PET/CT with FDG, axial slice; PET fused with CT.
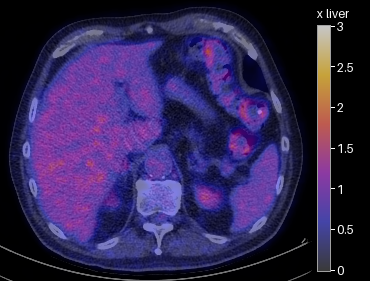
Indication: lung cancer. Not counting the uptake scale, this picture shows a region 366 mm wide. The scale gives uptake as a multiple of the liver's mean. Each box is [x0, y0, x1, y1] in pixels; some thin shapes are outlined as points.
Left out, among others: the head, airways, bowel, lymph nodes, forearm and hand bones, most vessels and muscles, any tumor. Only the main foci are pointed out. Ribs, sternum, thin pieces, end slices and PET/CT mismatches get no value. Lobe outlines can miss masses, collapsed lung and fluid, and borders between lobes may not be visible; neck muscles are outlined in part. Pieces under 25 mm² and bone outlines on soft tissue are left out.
Level of the lung bases and upper abdomen.
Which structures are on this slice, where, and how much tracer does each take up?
On this slice:
- Left adrenal gland: [187, 157, 203, 171]
- Right adrenal gland: [118, 158, 127, 180]
- Left kidney: [193, 185, 218, 209]; mean uptake 1.2 times the liver's
- Right kidney: [109, 202, 116, 207]
- Liver: [31, 40, 162, 239]; mean uptake on this slice 1.0 times the whole liver's mean
- Left upper lobe: [245, 56, 265, 89]
- Pancreas: [220, 162, 232, 173] and [187, 131, 194, 138]
- Spleen: [229, 144, 277, 232]; mean uptake 0.9 times the liver's
- Stomach: [165, 78, 214, 123]; mean uptake 0.7 times the liver's
- Aorta: [145, 149, 172, 177]; mean uptake 0.8 times the liver's
- Inferior vena cava: [122, 142, 135, 153]
- Portal and splenic vein: [117, 88, 127, 116] and [210, 158, 219, 166]
- Left deep back muscles: [164, 231, 212, 255]; mean uptake 0.4 times the liver's
- Right deep back muscles: [111, 233, 153, 256]; mean uptake 0.4 times the liver's
- Vertebra: [137, 181, 180, 215] and outline 145,224 155,226 169,224 172,226 161,237 159,243 160,253 155,252 158,246 155,234 151,230 146,230 144,228; mean uptake 0.6 times the liver's
- Right ribs: [30, 99, 36, 121] and [23, 142, 28, 156] and [29, 180, 36, 195] and [48, 223, 65, 238] and [98, 238, 118, 248]
- Left ribs: [272, 93, 280, 111] and [282, 137, 288, 150] and [276, 176, 283, 193] and [250, 217, 266, 232] and [205, 235, 228, 243]